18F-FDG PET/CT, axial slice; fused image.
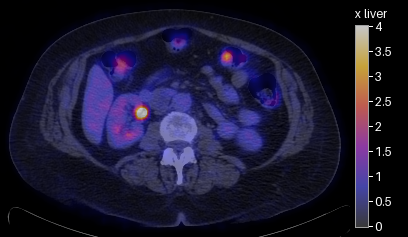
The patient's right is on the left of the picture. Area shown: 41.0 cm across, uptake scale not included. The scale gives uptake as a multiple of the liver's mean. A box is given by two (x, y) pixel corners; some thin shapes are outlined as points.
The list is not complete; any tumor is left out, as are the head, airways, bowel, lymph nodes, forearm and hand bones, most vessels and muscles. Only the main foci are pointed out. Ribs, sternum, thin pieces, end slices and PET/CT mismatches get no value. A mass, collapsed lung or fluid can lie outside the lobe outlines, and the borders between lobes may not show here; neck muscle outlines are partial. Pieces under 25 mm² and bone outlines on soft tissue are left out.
Abdominal level.
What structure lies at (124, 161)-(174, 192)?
Right deep back muscles, mean uptake 0.3 times the liver's.
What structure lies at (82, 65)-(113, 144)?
Liver, here 1.0 times the whole liver's mean.
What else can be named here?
Left psoas: (198, 125)-(219, 150); mean uptake 0.3 times the liver's
Inferior vena cava: (157, 106)-(166, 113)
Aorta: (171, 93)-(191, 110); mean uptake 0.9 times the liver's
Vertebrae (parts of two levels): (160, 112)-(196, 141) and (184, 147)-(195, 162) and (161, 148)-(171, 164) and (168, 152)-(189, 183)
Left kidney: (237, 129)-(261, 151); mean uptake 0.9 times the liver's
Right psoas: (140, 123)-(158, 150); mean uptake 0.4 times the liver's
Right kidney: (107, 93)-(142, 149); mean uptake 1.2 times the liver's
Left deep back muscles: (185, 158)-(235, 192); mean uptake 0.3 times the liver's
On PET there is increased uptake at (135, 105)-(147, 119), in or next to the right kidney (peak above 4 times the liver's mean, the top of the scale).
Further areas of uptake in the abdomen or pelvis: (223, 52)-(230, 60); peak uptake 3.2 times the liver's mean.